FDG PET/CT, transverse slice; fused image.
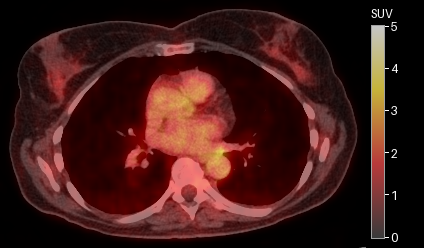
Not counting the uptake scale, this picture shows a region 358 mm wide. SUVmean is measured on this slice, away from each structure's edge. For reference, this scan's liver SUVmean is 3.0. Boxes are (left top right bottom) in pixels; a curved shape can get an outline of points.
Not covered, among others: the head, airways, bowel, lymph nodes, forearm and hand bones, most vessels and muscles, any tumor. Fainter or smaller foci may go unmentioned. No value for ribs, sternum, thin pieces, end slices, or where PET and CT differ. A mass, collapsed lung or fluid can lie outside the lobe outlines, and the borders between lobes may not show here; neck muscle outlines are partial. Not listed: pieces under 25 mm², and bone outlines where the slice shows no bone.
The slice passes through the chest.
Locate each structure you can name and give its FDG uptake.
Lower lobe of the left lung (218 127 309 204): mean SUV 0.7, well below the liver. The lower lobe of the right lung is at (62 148 175 214), mean SUV 0.8, well below the liver. Middle lobe of the right lung, (61 98 145 150), mean SUV 0.6, well below the liver. Upper lobe of the left lung, (179 53 306 140), mean SUV 0.5, well below the liver. Upper lobe of the right lung, (75 56 180 109), mean SUV 0.5, well below the liver. Left atrium (161 116 218 150): mean SUV 2.2, below the liver. Right atrium: (146 91 155 115). Aorta (153 87 186 110) and (207 154 231 178): mean SUV 2.5, below the liver. Right ventricular outflow tract where it becomes the main pulmonary artery: (183 71 212 100). The left paraspinal muscles are at (196 205 232 224), mean SUV 1.1. Right paraspinal muscles (156 207 188 224): mean SUV 1.0. Left scapula at (320 139 328 160). The right scapula is at (38 158 58 190). The sternum is at (162 43 192 54). Vertebrae (parts of two levels) at (173 158 217 206) and (181 199 203 218). Right ribs at (69 81 95 113) and (53 127 61 143) and (55 154 63 172) and outline 171,182 174,189 159,210 137,220 121,221 137,215 157,202 and (67 184 91 210). The left ribs are at (263 67 292 87) and (304 104 314 118) and (310 130 317 147) and (296 162 311 190) and outline 205,181 218,195 238,207 269,210 263,215 249,215 222,208 205,190.